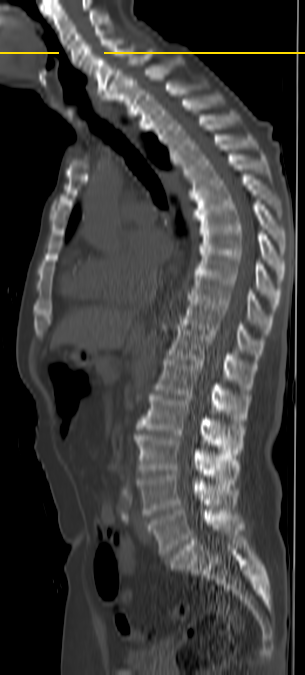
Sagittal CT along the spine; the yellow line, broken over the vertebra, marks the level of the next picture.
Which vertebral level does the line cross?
The line crosses the C4 vertebral body.
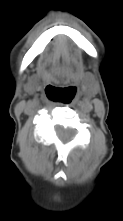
CT, axial slice, soft-tissue window.
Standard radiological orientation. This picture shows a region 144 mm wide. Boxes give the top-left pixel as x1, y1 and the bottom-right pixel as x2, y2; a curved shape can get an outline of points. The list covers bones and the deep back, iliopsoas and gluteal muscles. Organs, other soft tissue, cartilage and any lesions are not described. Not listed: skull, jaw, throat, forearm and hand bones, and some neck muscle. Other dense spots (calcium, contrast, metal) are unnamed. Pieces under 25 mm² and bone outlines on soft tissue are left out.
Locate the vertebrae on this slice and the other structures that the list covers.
[{"structure": "C4 vertebra", "location": "x1=33 y1=108 x2=89 y2=143"}, {"structure": "part of C5", "location": "x1=53 y1=137 x2=76 y2=165 and x1=81 y1=137 x2=88 y2=145 and x1=34 y1=132 x2=40 y2=141"}, {"structure": "part of C6", "location": "x1=55 y1=171 x2=65 y2=178"}, {"structure": "left deep back muscles (part)", "location": "x1=67 y1=157 x2=81 y2=175"}, {"structure": "right deep back muscles (part)", "location": "x1=37 y1=157 x2=49 y2=170"}]